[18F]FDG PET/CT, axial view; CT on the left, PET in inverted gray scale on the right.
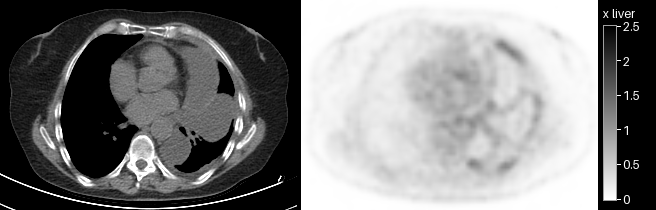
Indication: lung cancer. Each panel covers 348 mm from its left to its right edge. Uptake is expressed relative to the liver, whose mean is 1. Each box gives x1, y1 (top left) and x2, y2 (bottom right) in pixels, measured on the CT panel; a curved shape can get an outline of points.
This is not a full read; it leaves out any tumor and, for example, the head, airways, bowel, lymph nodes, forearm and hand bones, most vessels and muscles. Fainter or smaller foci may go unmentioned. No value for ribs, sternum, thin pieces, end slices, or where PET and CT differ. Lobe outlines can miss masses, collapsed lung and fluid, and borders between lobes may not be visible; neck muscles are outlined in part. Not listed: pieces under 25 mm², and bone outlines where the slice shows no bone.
Thoracic level.
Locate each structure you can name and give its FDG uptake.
Left lower lobe, x1=181 y1=140 x2=223 y2=172, mean uptake 0.5 times the liver's. Right lower lobe, x1=62 y1=109 x2=136 y2=178, mean uptake 0.3 times the liver's. Right middle lobe, x1=62 y1=34 x2=141 y2=124, mean uptake 0.2 times the liver's. Left upper lobe at x1=218 y1=63 x2=233 y2=95 and x1=222 y1=120 x2=232 y2=144. Myocardium at x1=160 y1=69 x2=176 y2=85. Left atrium x1=127 y1=91 x2=175 y2=121: mean uptake 0.8 times the liver's. Right atrium x1=107 y1=62 x2=135 y2=103: mean uptake 0.7 times the liver's. Left ventricle at x1=157 y1=76 x2=164 y2=87. The right ventricle is at x1=132 y1=45 x2=173 y2=70, mean uptake 0.7 times the liver's. Aorta, x1=151 y1=118 x2=172 y2=139 and x1=178 y1=141 x2=190 y2=158 and x1=138 y1=75 x2=150 y2=89, mean uptake 0.8 times the liver's. Left deep back muscles, x1=142 y1=175 x2=176 y2=190, mean uptake 0.4 times the liver's. Right deep back muscles x1=112 y1=173 x2=134 y2=189: mean uptake 0.4 times the liver's. Left scapula at x1=236 y1=125 x2=255 y2=149. The right scapula is at x1=40 y1=127 x2=54 y2=148. Sternum: x1=127 y1=24 x2=167 y2=35. The vertebrae (parts of two levels) are at x1=127 y1=136 x2=154 y2=171 and x1=133 y1=171 x2=148 y2=179. The right ribs are at x1=65 y1=34 x2=95 y2=81 and x1=55 y1=104 x2=60 y2=117 and x1=56 y1=127 x2=62 y2=141 and x1=61 y1=148 x2=70 y2=166 and x1=109 y1=154 x2=128 y2=177 and x1=79 y1=176 x2=93 y2=185. The left ribs are at x1=210 y1=41 x2=231 y2=67 and x1=239 y1=95 x2=244 y2=110 and x1=235 y1=119 x2=242 y2=133 and x1=223 y1=143 x2=233 y2=160 and x1=154 y1=157 x2=177 y2=179 and x1=193 y1=171 x2=212 y2=184.